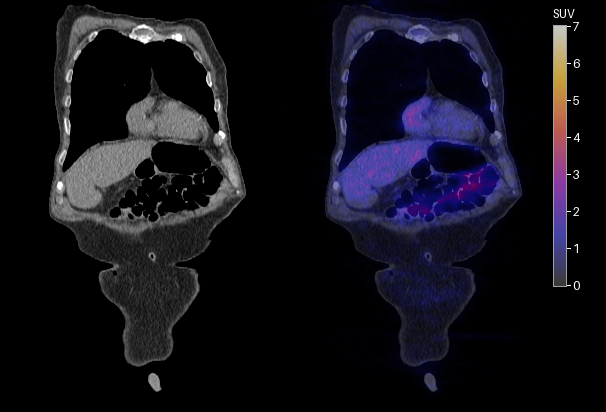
[18F]FDG PET/CT, coronal view; CT on the left, PET fused with CT on the right.
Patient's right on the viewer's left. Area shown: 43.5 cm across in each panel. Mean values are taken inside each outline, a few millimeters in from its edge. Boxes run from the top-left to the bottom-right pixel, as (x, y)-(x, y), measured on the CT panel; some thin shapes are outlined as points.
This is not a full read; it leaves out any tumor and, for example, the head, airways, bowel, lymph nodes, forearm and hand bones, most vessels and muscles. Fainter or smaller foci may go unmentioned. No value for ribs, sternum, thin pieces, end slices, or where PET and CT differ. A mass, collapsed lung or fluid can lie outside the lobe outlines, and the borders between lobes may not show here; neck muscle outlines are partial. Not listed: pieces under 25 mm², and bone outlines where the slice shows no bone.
The plane lies in the front part of the trunk.
Liver (65, 140)-(155, 207): mean SUV 1.5. The lower lobe of the right lung is at (64, 155)-(78, 166). Middle lobe of the right lung, (67, 101)-(131, 156), mean SUV 0.2. Upper lobe of the left lung, (144, 41)-(217, 130), mean SUV 0.2. Upper lobe of the right lung, (70, 32)-(149, 109), mean SUV 0.2. The stomach with its contents is at (133, 140)-(209, 177), mean SUV 0.4. Right atrium (126, 101)-(146, 134): mean SUV 1.9. Right ventricle (145, 99)-(201, 139): mean SUV 1.1. Sternum: (131, 24)-(154, 42). The right ribs are at (89, 32)-(96, 40) and (74, 51)-(80, 59) and (67, 71)-(72, 81) and (65, 97)-(70, 104) and (65, 120)-(69, 134) and (59, 152)-(66, 164) and (58, 182)-(61, 188). Left ribs at (172, 34)-(180, 40) and (206, 73)-(210, 85) and (214, 99)-(219, 111) and (219, 131)-(223, 138).